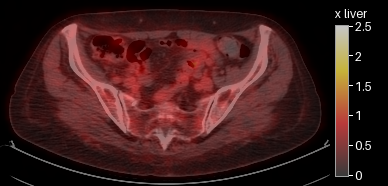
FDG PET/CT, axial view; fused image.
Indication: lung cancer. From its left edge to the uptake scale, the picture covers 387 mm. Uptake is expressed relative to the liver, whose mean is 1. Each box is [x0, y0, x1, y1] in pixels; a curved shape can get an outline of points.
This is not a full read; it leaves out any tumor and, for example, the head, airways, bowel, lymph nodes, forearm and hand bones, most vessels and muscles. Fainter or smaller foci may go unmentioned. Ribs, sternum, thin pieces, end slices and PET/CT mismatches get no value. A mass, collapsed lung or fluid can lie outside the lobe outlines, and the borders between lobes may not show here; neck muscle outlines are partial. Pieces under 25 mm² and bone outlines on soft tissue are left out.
The slice passes through the pelvis.
| Structure | Location | Uptake |
|---|---|---|
| right iliac artery | [115, 78, 119, 82] | - |
| left iliac vein | [200, 77, 212, 90] | - |
| right iliac vein | [124, 77, 134, 86] | - |
| left deep back muscles | [170, 143, 190, 156] | mean uptake 0.4 times the liver's |
| right deep back muscles | [136, 139, 159, 153] | mean uptake 0.4 times the liver's |
| left gluteus maximus | outline 262,107 271,109 270,119 263,127 218,147 200,150 202,143 232,121 | mean uptake 0.3 times the liver's |
| right gluteus maximus | outline 62,102 78,107 118,131 128,141 130,148 109,144 65,122 57,111 57,105 | mean uptake 0.4 times the liver's |
| left gluteus medius | outline 279,47 286,51 290,62 290,76 283,92 276,98 231,116 235,106 275,71 | mean uptake 0.3 times the liver's |
| right gluteus medius | outline 49,55 66,78 98,102 102,108 101,113 73,100 60,98 49,91 44,78 44,61 | mean uptake 0.4 times the liver's |
| left gluteus minimus | outline 271,43 275,53 273,69 263,81 249,90 248,87 266,68 | - |
| right gluteus minimus | outline 61,40 65,45 67,62 88,89 68,76 62,69 59,49 | - |
| left iliopsoas | outline 255,42 259,48 249,73 236,83 219,85 213,76 246,63 252,55 | mean uptake 0.3 times the liver's |
| right iliopsoas | outline 81,52 111,82 99,81 92,77 82,65 | - |
| left ilium | outline 260,26 271,30 267,41 265,69 242,91 221,121 206,132 206,121 213,103 212,96 221,88 243,80 257,61 262,41 | mean uptake 0.6 times the liver's |
| right ilium | outline 69,25 76,26 75,44 84,69 97,81 116,90 125,120 124,130 108,115 94,90 72,69 67,40 61,33 | mean uptake 0.6 times the liver's |
| sacrum | [119, 94, 212, 149] | mean uptake 0.6 times the liver's |